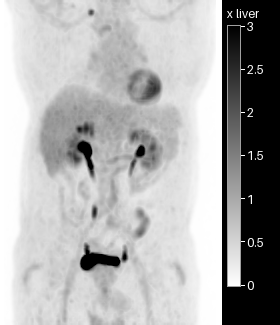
FDG PET of the trunk, maximum intensity projection, seen from the front, from the shoulders to the upper thighs; darker means more uptake.
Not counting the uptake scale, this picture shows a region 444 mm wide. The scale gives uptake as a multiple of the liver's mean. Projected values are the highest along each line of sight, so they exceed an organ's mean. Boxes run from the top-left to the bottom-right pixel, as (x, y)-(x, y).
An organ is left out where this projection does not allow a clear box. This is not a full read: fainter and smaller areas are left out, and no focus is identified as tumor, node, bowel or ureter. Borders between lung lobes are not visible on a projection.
Heart (95, 62)-(161, 110): peak uptake 2.5 times the liver's mean. Spleen, (125, 102)-(179, 135), projected value about 0.8 x the liver's mean. Right kidney, (58, 114)-(99, 170), peak above 3 times the liver's mean, the top of the scale. Left kidney (122, 122)-(163, 173): peak above 3 times the liver's mean, the top of the scale. The urinary bladder is at (78, 244)-(120, 278), peak above 3 times the liver's mean, the top of the scale.
There is a focus of increased uptake in the right lung field, in or next to the right upper lobe (peak uptake 2.1 times the liver's mean), at (87, 9)-(93, 15).
Further areas of uptake project over the abdomen or pelvis at (121, 249)-(127, 260) and (91, 207)-(96, 218); brightest of these: peak above 3 times the liver's mean, the top of the scale.